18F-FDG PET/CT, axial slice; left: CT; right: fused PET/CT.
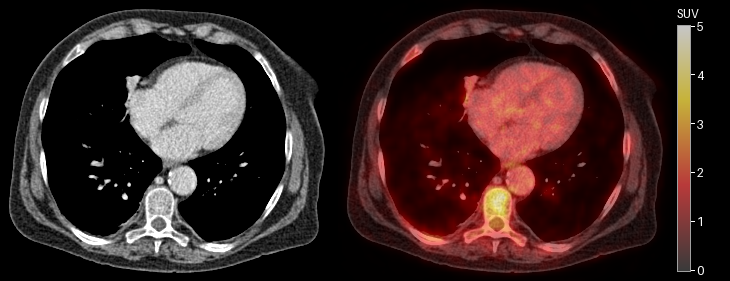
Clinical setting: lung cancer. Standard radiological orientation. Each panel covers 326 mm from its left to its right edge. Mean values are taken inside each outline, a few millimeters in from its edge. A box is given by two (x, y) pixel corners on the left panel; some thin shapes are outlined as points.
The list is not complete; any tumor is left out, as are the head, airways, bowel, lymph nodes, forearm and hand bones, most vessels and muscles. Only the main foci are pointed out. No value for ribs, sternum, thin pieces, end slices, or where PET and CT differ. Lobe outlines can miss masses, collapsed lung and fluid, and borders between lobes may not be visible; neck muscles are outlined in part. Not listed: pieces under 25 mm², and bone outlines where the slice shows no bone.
Chest.
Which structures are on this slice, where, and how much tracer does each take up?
On this slice:
Left lower lobe: (179, 132)-(285, 240); SUVmean 0.6
Right lower lobe: (42, 123)-(161, 236); SUVmean 0.7
Right middle lobe: (42, 66)-(129, 136); SUVmean 0.6
Left upper lobe: outline (196, 40) (240, 47) (262, 66) (282, 109) (285, 134) (253, 131) (230, 140) (246, 119) (249, 89) (237, 71) (202, 51); SUVmean 0.4
Myocardium: outline (224, 69) (234, 70) (245, 81) (248, 108) (240, 128) (225, 145) (207, 148) (204, 143) (220, 137) (236, 116) (238, 84) (231, 77) (221, 77) (200, 103) (180, 108) (179, 104) (202, 81); SUVmean 1.3
Left atrium: (153, 123)-(203, 157); SUVmean 1.8
Right atrium: (126, 86)-(171, 139); SUVmean 1.7
Left ventricle: (176, 77)-(238, 142); SUVmean 1.7
Right ventricle: (156, 60)-(223, 108); SUVmean 1.6
Aorta: (169, 166)-(197, 196); SUVmean 2.0
Left deep back muscles: (161, 241)-(200, 260); SUVmean 1.0
Right deep back muscles: (113, 238)-(152, 256); SUVmean 1.1
Vertebrae (parts of two levels): outline (159, 187) (171, 192) (174, 203) (169, 225) (186, 237) (186, 245) (169, 236) (151, 234) (132, 242) (127, 240) (129, 232) (146, 225) (147, 195) and (155, 240)-(160, 251); SUVmean 3.5
Right ribs: (64, 46)-(83, 65) and (39, 100)-(48, 122) and (41, 152)-(46, 183) and (73, 229)-(111, 243)
Left ribs: (255, 53)-(278, 94) and (286, 133)-(291, 160) and (263, 186)-(282, 219) and (199, 244)-(231, 251)